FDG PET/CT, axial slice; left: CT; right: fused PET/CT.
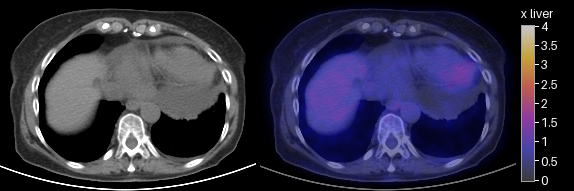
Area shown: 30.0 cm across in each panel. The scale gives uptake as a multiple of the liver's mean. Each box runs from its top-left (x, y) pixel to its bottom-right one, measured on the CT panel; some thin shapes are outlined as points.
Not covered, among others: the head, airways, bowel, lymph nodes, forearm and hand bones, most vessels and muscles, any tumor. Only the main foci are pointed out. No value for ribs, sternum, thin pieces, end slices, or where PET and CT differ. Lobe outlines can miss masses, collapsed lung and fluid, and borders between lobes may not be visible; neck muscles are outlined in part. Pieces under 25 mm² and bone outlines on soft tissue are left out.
Lower chest and upper abdomen.
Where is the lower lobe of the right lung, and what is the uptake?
Outline (54, 57) (65, 58) (48, 77) (42, 91) (44, 124) (54, 134) (71, 136) (87, 130) (93, 124) (102, 102) (117, 102) (124, 107) (112, 126) (105, 151) (93, 160) (74, 161) (63, 157) (45, 140) (40, 130) (38, 89) (44, 72); about 0.5 x liver.
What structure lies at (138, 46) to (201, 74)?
Right ventricle, about 0.8 x liver.
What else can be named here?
Aorta: (140, 102) to (160, 122); about 0.8 x liver
Left ventricle: (200, 75) to (205, 78)
Lower lobe of the left lung: (152, 94) to (225, 157); about 0.3 x liver
IVC: (102, 82) to (121, 99)
Liver: (47, 55) to (102, 130); here 1.0 times the whole liver's mean
Middle lobe of the right lung: (56, 35) to (101, 57)
Left paraspinal muscles: (135, 159) to (174, 172); about 0.5 x liver
Heart muscle: (176, 62) to (215, 90)
Right ribs: (42, 51) to (53, 68) and (32, 77) to (38, 92) and (33, 100) to (38, 114) and (36, 127) to (45, 145) and (103, 151) to (111, 159) and (67, 162) to (83, 168)
Left ribs: (208, 50) to (221, 62) and (222, 70) to (230, 83) and (225, 95) to (229, 108) and (221, 123) to (228, 140) and (145, 138) to (158, 155) and (185, 159) to (201, 167)
Vertebrae (parts of two levels): (115, 114) to (149, 158) and (128, 165) to (133, 171); about 0.8 x liver
Right atrium: (115, 61) to (135, 84)
Right paraspinal muscles: (93, 158) to (127, 172); about 0.5 x liver